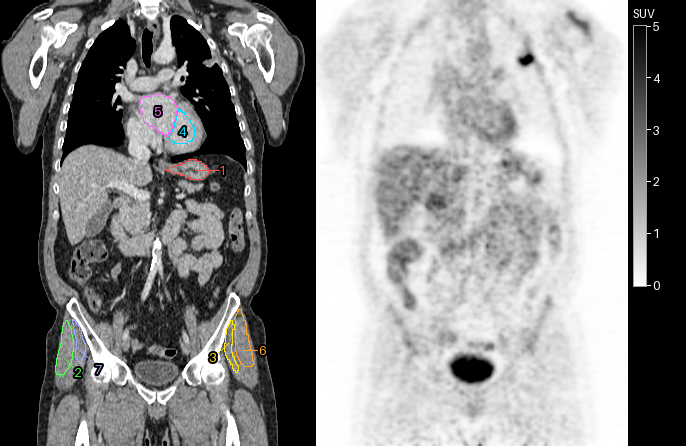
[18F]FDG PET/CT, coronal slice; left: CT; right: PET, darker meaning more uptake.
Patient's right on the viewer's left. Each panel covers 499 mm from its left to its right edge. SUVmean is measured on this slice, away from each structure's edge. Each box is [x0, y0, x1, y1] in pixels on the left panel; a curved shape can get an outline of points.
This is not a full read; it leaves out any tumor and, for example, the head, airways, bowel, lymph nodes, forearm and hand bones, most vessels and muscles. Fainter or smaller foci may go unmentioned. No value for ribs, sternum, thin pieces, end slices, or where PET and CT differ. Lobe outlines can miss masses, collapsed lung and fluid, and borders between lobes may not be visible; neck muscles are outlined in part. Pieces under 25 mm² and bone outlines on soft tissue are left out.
The plane lies in the middle of the trunk.
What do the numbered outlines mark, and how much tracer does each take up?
1: stomach, SUVmean about 2.0, similar to the liver
2: right gluteus medius, SUVmean about 0.7
3: left gluteus minimus, SUVmean about 0.7
4: left ventricle, SUVmean about 2.1, similar to the liver
5: left atrium, SUVmean about 1.8, similar to the liver
6: left gluteus medius, SUVmean about 0.7
7: right gluteus minimus, SUVmean about 1.0
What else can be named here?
Urinary bladder: [135, 360, 177, 383]; peak over SUV 5, where the scale ends
Gallbladder: [85, 202, 111, 237]; SUVmean about 1.0, below the liver
Liver: [59, 144, 152, 244]; SUVmean about 2.1
Left lower lobe: outline 212,133 224,133 236,141 243,142 243,147 245,148 243,156 246,161 246,168 234,156 227,153 197,153 174,162 171,160 171,157 174,156 196,152 202,147 207,135; SUVmean about 0.1, well below the liver
Right lower lobe: outline 115,126 121,126 123,131 123,138 115,145 80,143 70,149 62,158 63,148 70,142 81,139 99,129; SUVmean about 0.2, well below the liver
Right middle lobe: [63, 90, 121, 147]; SUVmean about 0.4, well below the liver
Left upper lobe: [169, 17, 241, 140]; SUVmean about 0.5, well below the liver
Right upper lobe: [73, 21, 134, 95]; SUVmean about 0.5, well below the liver
Pancreas: [122, 199, 150, 235] and [178, 180, 203, 192]; SUVmean about 1.8, similar to the liver
Myocardium: outline 179,103 189,103 203,126 203,138 199,145 195,149 184,153 171,151 166,147 164,141 166,137 174,144 187,144 195,136 195,127 185,112 178,108; SUVmean about 1.8, similar to the liver
Right atrium: [127, 114, 154, 145]; SUVmean about 1.3, below the liver
Aorta: [153, 47, 174, 63] and [152, 240, 160, 265]; SUVmean about 1.6, below the liver
Left iliac artery: [182, 332, 187, 342] and [166, 290, 168, 297]
Left common iliac artery: [158, 266, 162, 278]
Right iliac artery: [141, 266, 156, 299] and [122, 328, 128, 338]; SUVmean about 1.4, below the liver
Left external iliac vein: [181, 341, 189, 353]
Right iliac vein: [122, 339, 128, 351]
Inferior vena cava: [129, 141, 150, 164]; SUVmean about 1.2, below the liver
Portal and splenic vein: [107, 182, 149, 200] and [175, 193, 184, 198]; SUVmean about 1.9, similar to the liver
Pulmonary artery: [129, 69, 172, 91]; SUVmean about 1.6, below the liver
Left iliopsoas: outline 225,298 225,310 217,327 208,337 203,348 193,355 190,351 190,335 185,323 186,309 191,309 196,323 201,324 216,314 and [214, 394, 225, 413]; SUVmean about 0.8
Right iliopsoas: [82, 311, 123, 355] and [89, 390, 100, 411]; SUVmean about 1.0
Left hip bone around the acetabulum: outline 230,292 234,292 239,303 225,328 223,340 218,350 218,359 203,365 198,383 196,381 195,383 188,383 182,378 183,369 192,358 202,351 216,331 224,316; SUVmean about 1.3
Left pubic bone: [157, 386, 175, 404]; SUVmean about 1.3
Right hip bone: outline 71,298 75,298 83,318 104,348 128,367 129,374 136,384 140,384 146,390 153,392 153,402 148,404 131,381 126,381 121,385 113,381 108,369 103,364 94,361 80,324 77,323 77,320 71,316 66,308; SUVmean about 1.3
Left femur: [201, 362, 224, 383] and [225, 412, 238, 445]; SUVmean about 0.7
Right femur: [91, 362, 110, 381] and [75, 420, 88, 445]; SUVmean about 0.7
Left humerus: [245, 22, 273, 81]; SUVmean about 0.7
Right humerus: [29, 24, 55, 87]; SUVmean about 0.6
Left scapula: [228, 22, 247, 48] and [257, 13, 271, 25]; SUVmean about 1.1
Right scapula: [54, 21, 76, 48] and [34, 7, 51, 20]; SUVmean about 0.8
Vertebrae (parts of two levels): [136, 0, 160, 5] and [141, 7, 157, 18]; SUVmean about 1.6
Right ribs: [101, 21, 114, 29] and [85, 39, 93, 48] and [75, 64, 81, 72] and [68, 84, 73, 95] and [63, 103, 68, 113] and [61, 122, 65, 130] and [58, 139, 62, 147] and [55, 159, 59, 170] and [53, 184, 57, 192] and [53, 210, 56, 216]
Left ribs: [188, 21, 199, 29] and [207, 39, 215, 48] and [221, 64, 226, 72] and [230, 86, 234, 95] and [235, 105, 239, 113] and [239, 122, 243, 130] and [244, 139, 249, 149] and [247, 161, 250, 171] and [244, 186, 249, 194] and [246, 212, 250, 215]
A focus of increased uptake lies in the left lung field, in or next to the left upper lobe, at [202, 52, 217, 65]; peak over SUV 5, where the scale ends. There is a focus of increased uptake in the left arm or shoulder (peak SUV 3.2 in this picture), at [268, 26, 270, 29]. Focal uptake at the level of the lower neck or upper chest, 17 cm left of the midline, next to the left scapula, at [253, 13, 256, 18]: peak SUV 3.0 in this picture.